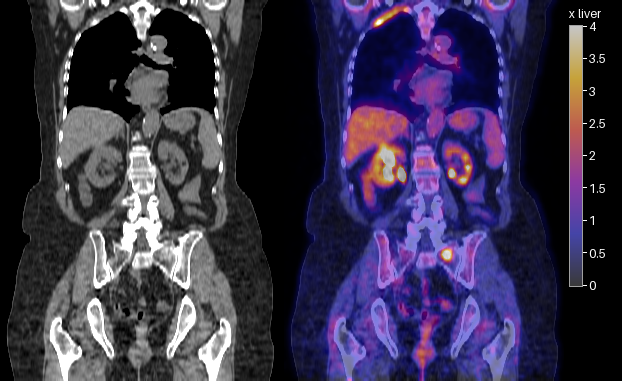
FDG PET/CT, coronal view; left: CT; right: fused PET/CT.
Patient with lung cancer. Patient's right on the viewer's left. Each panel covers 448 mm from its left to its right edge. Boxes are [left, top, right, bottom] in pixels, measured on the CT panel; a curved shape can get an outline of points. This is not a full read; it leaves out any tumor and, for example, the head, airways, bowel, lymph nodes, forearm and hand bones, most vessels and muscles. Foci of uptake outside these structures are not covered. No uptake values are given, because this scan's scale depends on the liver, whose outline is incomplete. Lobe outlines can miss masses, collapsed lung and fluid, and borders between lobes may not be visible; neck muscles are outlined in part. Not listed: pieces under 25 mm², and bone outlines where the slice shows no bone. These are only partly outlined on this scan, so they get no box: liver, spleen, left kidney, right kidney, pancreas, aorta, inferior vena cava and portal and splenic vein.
The plane lies in the middle of the trunk.
Anatomy:
Right adrenal gland: [116, 128, 124, 140]
Left lower lobe: [161, 78, 214, 111]
Right lower lobe: [67, 69, 138, 121]
Left upper lobe: [150, 9, 214, 86]
Right upper lobe: [70, 12, 139, 68]
Stomach: outline 186,112 192,112 193,118 195,119 195,124 193,127 191,127 190,130 171,130 171,128 183,128 184,125 190,124 190,116 188,115 187,118 185,118 and [163, 112, 169, 127] and [177, 109, 180, 111]
Left atrium: [131, 78, 158, 102]
Pulmonary artery: [155, 53, 171, 65]
Right deep back muscles: [127, 0, 134, 2]
Left gluteus maximus: [217, 275, 231, 314]
Right gluteus maximus: [51, 269, 71, 308]
Left gluteus medius: [191, 240, 223, 314]
Right gluteus medius: [73, 237, 93, 289]
Left psoas: [157, 175, 173, 214]
Right psoas: [119, 178, 127, 196]
Left ilium: [173, 231, 202, 289]
Left ilium, acetabulum and ischium: outline 184,297 187,297 193,303 195,321 182,339 179,340 173,355 168,358 166,350 168,344 171,344 174,339 178,315
Right ilium, acetabulum and ischium: [87, 297, 113, 358]
Right ilium: [89, 231, 110, 286]
Sacrum: [132, 240, 177, 277] and [107, 244, 131, 277]
Left clavicle: [181, 0, 187, 2]
Right clavicle: [101, 0, 107, 5]
Left femur: [199, 319, 230, 380]
Right femur: [50, 319, 80, 380]
Left humerus: [203, 0, 225, 8]
Right humerus: [60, 0, 83, 11]
Left scapula: [192, 0, 197, 2]
Right scapula: [89, 0, 94, 5]
Vertebrae (parts of 10 levels): [140, 0, 145, 2] and [135, 3, 152, 8] and [130, 6, 151, 24] and [136, 25, 146, 36] and [139, 147, 142, 149] and [128, 153, 152, 171] and [130, 175, 155, 193] and [123, 194, 140, 221] and [148, 194, 158, 221] and outline 155,206 160,224 156,224 153,218 152,224 154,225 154,230 151,233 150,228 144,227 143,224 135,227 130,233 128,225 135,225 139,219 152,221 and [128, 209, 132, 221] and [123, 222, 135, 243] and [147, 225, 163, 243]
Right ribs: [121, 6, 127, 11] and [92, 19, 97, 24] and [75, 34, 80, 43] and [69, 50, 72, 55] and [65, 62, 69, 71] and [64, 75, 68, 80] and [64, 87, 66, 96] and [63, 106, 66, 121] and [59, 131, 61, 143] and [57, 156, 60, 168] and [65, 184, 68, 189]
Left ribs: [153, 9, 159, 15] and [190, 16, 198, 21] and [206, 31, 210, 36] and [213, 44, 216, 52] and [214, 59, 218, 65] and [215, 72, 218, 80] and [214, 87, 217, 96] and [214, 106, 217, 118] and [218, 134, 221, 143] and [219, 162, 222, 171] and [213, 187, 215, 193]